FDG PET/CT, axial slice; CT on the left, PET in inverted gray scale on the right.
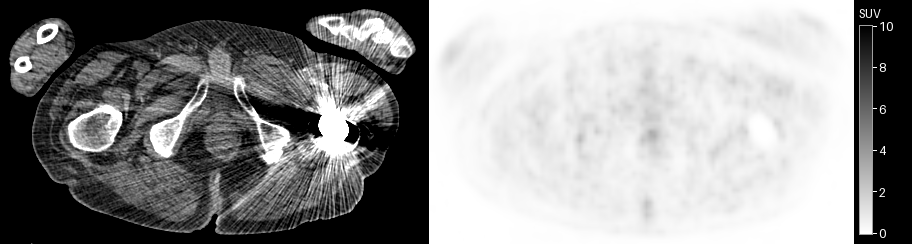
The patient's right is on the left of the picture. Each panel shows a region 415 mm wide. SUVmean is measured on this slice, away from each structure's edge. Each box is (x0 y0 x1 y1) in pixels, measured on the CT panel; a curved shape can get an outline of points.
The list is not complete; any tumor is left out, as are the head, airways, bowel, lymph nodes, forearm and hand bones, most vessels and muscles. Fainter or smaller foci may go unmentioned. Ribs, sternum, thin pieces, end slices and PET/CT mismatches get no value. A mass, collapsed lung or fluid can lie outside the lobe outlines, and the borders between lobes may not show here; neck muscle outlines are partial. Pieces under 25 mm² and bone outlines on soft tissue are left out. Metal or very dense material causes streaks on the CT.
Pelvic level.
Left gluteus maximus, (238 165 333 218), mean SUV 0.7. Right gluteus maximus, (94 159 194 218), mean SUV 0.7. The right iliopsoas muscle is at (105 87 122 104), mean SUV 1.0. Left pelvic bone outline 235,78 241,78 245,100 256,114 263,121 288,131 288,141 282,147 279,160 268,163 263,158 265,150 257,128 235,97 232,84: mean SUV 0.8. Right ischiopubic ramus and ischium outline 202,79 207,79 205,97 182,124 171,154 163,157 154,149 151,128 179,115 194,97: mean SUV 1.0. The left femur is at (318 109 353 154), mean SUV 0.2. Right femur, (68 104 122 151), mean SUV 0.9.